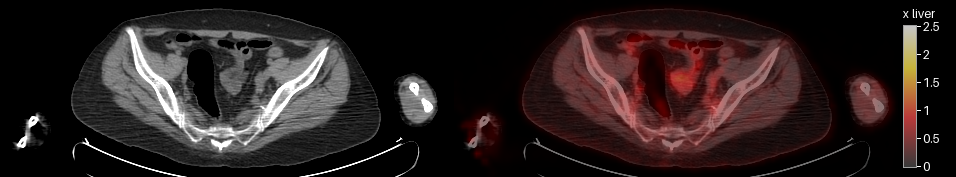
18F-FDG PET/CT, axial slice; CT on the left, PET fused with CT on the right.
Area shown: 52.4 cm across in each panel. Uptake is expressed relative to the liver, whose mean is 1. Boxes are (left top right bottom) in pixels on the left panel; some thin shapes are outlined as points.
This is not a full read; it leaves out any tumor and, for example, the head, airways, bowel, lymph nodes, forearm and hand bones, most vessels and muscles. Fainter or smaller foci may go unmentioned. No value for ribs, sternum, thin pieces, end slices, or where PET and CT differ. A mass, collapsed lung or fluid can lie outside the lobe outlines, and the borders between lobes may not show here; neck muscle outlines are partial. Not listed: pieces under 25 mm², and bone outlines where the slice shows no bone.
Pelvis.
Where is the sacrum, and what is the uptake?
Outline 183,114 199,130 227,127 233,131 241,131 247,129 256,119 260,129 247,143 233,139 220,149 202,137 197,141 192,140 182,127; mean uptake 0.4 times the liver's.
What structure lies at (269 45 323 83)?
Left iliopsoas, mean uptake 0.2 times the liver's.
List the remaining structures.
Left gluteus minimus: outline 330,54 334,54 337,59 322,83 297,94 316,77 325,58
Left ilium: outline 326,48 323,61 312,81 293,93 271,122 261,129 259,117 263,112 262,108 281,86 302,74; mean uptake 0.3 times the liver's
Left gluteus medius: (285 61 347 116); mean uptake 0.2 times the liver's
Right iliac artery: (176 51 180 56)
Right iliopsoas: outline 138,36 146,48 161,57 175,55 181,59 181,67 173,77 165,79 152,69 144,58; mean uptake 0.3 times the liver's
Right gluteus medius: outline 115,46 119,49 118,60 122,72 159,105 158,110 117,93 106,84 103,77 104,61 109,50; mean uptake 0.3 times the liver's
Left iliac artery: (267 59 272 63)
Right iliac vein: (181 58 185 66)
Right ilium: outline 127,28 132,30 147,65 170,87 182,115 180,125 166,113 153,86 138,72; mean uptake 0.4 times the liver's
Right gluteus minimus: outline 124,38 128,41 133,66 152,88 152,94 125,70 121,61 121,43
Left iliac vein: (261 69 270 80)
Right gluteus maximus: outline 115,97 125,98 177,128 190,143 182,143 139,120 118,106 114,101; mean uptake 0.3 times the liver's
Left gluteus maximus: outline 321,112 330,114 325,122 287,133 262,146 253,146 256,139 282,124; mean uptake 0.3 times the liver's